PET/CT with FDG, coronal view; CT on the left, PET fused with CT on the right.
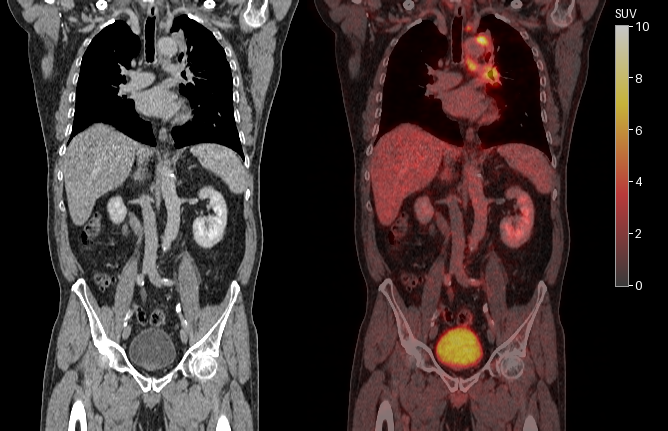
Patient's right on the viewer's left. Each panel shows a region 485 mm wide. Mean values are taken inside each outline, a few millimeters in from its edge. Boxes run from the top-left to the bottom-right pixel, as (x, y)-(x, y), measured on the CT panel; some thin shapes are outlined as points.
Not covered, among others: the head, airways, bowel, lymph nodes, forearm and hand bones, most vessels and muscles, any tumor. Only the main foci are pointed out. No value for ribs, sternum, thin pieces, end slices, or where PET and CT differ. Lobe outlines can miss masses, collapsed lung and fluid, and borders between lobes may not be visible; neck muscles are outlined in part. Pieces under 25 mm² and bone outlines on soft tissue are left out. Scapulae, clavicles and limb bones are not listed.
The plane lies in the middle of the trunk.
Structures:
- Left adrenal: (188, 165)-(194, 170)
- Right adrenal: (131, 169)-(142, 181)
- Left kidney: (192, 187)-(226, 246); mean SUV 2.5, similar to the liver
- Right kidney: (107, 197)-(126, 222); mean SUV 2.0, below the liver
- Liver: (63, 124)-(138, 224) and (146, 148)-(151, 155); mean SUV 2.4
- Lower lobe of the left lung: (171, 94)-(243, 158); mean SUV 0.4, well below the liver
- Lower lobe of the right lung: outline (132, 101) (133, 110) (137, 117) (149, 124) (154, 145) (134, 140) (116, 126) (102, 121) (90, 123) (74, 134) (70, 140) (74, 118) (91, 112) (126, 111); mean SUV 0.5, well below the liver
- Middle lobe of the right lung: (74, 88)-(131, 117); mean SUV 0.3, well below the liver
- Upper lobe of the left lung: (171, 15)-(231, 100) and (178, 54)-(182, 59); mean SUV 0.5, well below the liver
- Upper lobe of the right lung: (76, 21)-(139, 104); mean SUV 0.3, well below the liver
- Spleen: (190, 144)-(245, 192); mean SUV 1.9, below the liver
- Heart muscle: (178, 109)-(187, 121)
- Left atrium: (137, 86)-(177, 117); mean SUV 1.9, below the liver
- Aorta: (160, 163)-(179, 250) and (157, 37)-(176, 53); mean SUV 1.9, below the liver
- Left iliac or femoral artery: (176, 304)-(187, 331) and (160, 277)-(173, 284)
- Right iliac or femoral artery: (136, 274)-(142, 286) and (124, 309)-(132, 325)
- Left iliac or femoral vein: (148, 268)-(160, 286) and (180, 328)-(187, 342); mean SUV 1.0, below the liver
- Right iliac or femoral vein: (122, 326)-(130, 338) and (143, 264)-(150, 273); mean SUV 1.1, below the liver
- IVC: (141, 197)-(156, 263) and (136, 146)-(147, 164); mean SUV 1.4, below the liver
- Pulmonary artery: (124, 71)-(153, 91) and (164, 64)-(183, 72); mean SUV 1.6, below the liver
- Left gluteus medius: (233, 296)-(247, 364); mean SUV 0.8
- Right gluteus medius: (56, 294)-(78, 357); mean SUV 0.9
- Left gluteus minimus: (221, 315)-(234, 366); mean SUV 0.9
- Right gluteus minimus: (77, 302)-(88, 346); mean SUV 0.9
- Left iliopsoas muscle: (179, 259)-(229, 342) and (206, 384)-(219, 404); mean SUV 0.9
- Right iliopsoas muscle: outline (131, 262) (134, 264) (134, 274) (128, 308) (123, 315) (116, 340) (110, 340) (88, 299) (88, 294) (91, 294) (98, 304) (112, 307) (115, 304) (120, 277) and (84, 367)-(100, 391); mean SUV 0.9
- Left pelvic bone: outline (232, 281) (236, 281) (238, 291) (219, 337) (217, 355) (214, 357) (209, 357) (208, 355) (201, 357) (194, 365) (192, 374) (190, 372) (187, 376) (180, 370) (174, 370) (185, 352) (199, 341) (223, 314) (229, 303) and (152, 373)-(172, 393); mean SUV 1.0
- Right pelvic bone: outline (80, 277) (84, 281) (86, 297) (105, 336) (123, 349) (128, 363) (140, 375) (150, 380) (147, 391) (141, 389) (140, 384) (129, 372) (126, 370) (121, 372) (110, 366) (110, 360) (94, 344) (87, 311) (82, 300) (71, 289) (72, 285); mean SUV 0.9
- Vertebra: (147, 0)-(152, 1)
- Right ribs: (100, 19)-(114, 27) and (84, 39)-(90, 44) and (76, 58)-(81, 65) and (72, 73)-(78, 83) and (70, 94)-(74, 100) and (68, 109)-(73, 117) and (65, 126)-(70, 136) and (59, 144)-(64, 155) and (58, 171)-(61, 179) and (59, 201)-(64, 209)
- Left ribs: (188, 15)-(201, 21) and (213, 32)-(220, 38) and (224, 47)-(229, 55) and (230, 62)-(236, 68) and (233, 77)-(237, 85) and (232, 92)-(237, 102) and (235, 111)-(239, 121) and (239, 131)-(243, 143) and (244, 156)-(248, 168) and (246, 189)-(248, 200)
There is a focus of increased uptake in the chest, left of the midline, next to the aorta and the upper lobe of the left lung (SUV up to 9.0 here), at (169, 34)-(182, 46). Focal uptake in the chest, left of the midline, next to the upper lobe of the left lung and the pulmonary artery, at (171, 66)-(191, 85): SUV up to 6.7 here. There is a focus of increased uptake in the chest, near the midline, next to the pulmonary artery (SUV up to 6.4 here), at (158, 56)-(169, 72). A focus of increased uptake lies in the lower neck or upper chest, near the midline, at (158, 26)-(164, 31); SUV up to 5.3 here. A focus of increased uptake lies in the chest, left of the midline, next to the upper lobe of the left lung and the aorta, at (177, 51)-(181, 55); SUV up to 3.3 here.
There is increased uptake at (129, 328)-(173, 364) (SUV up to 7.6 here).